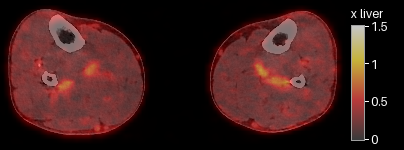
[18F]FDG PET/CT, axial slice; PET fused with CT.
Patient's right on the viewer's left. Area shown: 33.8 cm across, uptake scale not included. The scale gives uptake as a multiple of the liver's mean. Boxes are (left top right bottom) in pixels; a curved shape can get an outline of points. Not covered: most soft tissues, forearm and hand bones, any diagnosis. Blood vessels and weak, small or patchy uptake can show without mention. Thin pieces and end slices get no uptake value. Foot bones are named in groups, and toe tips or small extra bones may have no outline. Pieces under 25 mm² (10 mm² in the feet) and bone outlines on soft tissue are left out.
The slice passes through the lower legs.
On this slice:
- Left fibula: (291 75 305 88)
- Right fibula: (42 71 58 87)
- Left tibia: (263 19 297 54); mean uptake 0.1 times the liver's
- Right tibia: (48 14 84 51); mean uptake 0.1 times the liver's